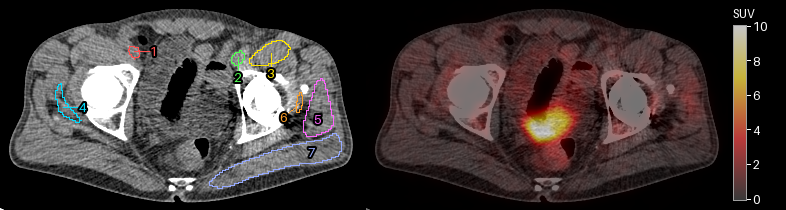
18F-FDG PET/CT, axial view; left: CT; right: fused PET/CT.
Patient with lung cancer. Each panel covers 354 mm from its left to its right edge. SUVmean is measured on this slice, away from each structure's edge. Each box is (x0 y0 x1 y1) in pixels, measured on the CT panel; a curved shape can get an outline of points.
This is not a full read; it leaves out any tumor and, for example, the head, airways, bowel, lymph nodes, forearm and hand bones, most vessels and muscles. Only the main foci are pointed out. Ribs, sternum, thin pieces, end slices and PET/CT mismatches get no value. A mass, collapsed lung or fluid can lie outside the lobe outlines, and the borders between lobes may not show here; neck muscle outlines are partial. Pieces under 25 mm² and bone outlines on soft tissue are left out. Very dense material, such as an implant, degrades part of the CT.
Pelvic level.
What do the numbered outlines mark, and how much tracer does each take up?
1: right external iliac or femoral vein
2: left external iliac or femoral vein
3: left iliopsoas, SUVmean 0.6
4: right gluteus minimus
5: left gluteus medius, SUVmean 1.1
6: left gluteus minimus
7: left gluteus maximus, SUVmean 0.4
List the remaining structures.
Left external iliac or femoral artery: (242 46 251 54)
Right external iliac or femoral artery: (119 38 130 48)
Right gluteus maximus: outline 34,126 42,127 63,140 93,144 119,153 151,175 156,186 139,188 77,163 32,159 23,151 23,140; SUVmean 0.4
Right gluteus medius: (32 83 61 128); SUVmean 0.6
Right iliopsoas: (77 33 125 62); SUVmean 0.7
Left hip bone: (235 69 287 143); SUVmean 0.7
Right hip bone around the acetabulum: (86 64 139 140); SUVmean 0.8
Coccyx or lowest sacrum: (169 178 193 189)
Left femur: (255 86 281 114); SUVmean 0.1
Right femur: (80 73 123 109); SUVmean 0.3
There is also increased uptake at (157 105 206 143) (peak above SUV 10, the top of the scale).